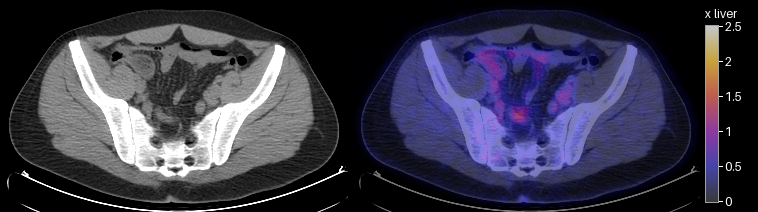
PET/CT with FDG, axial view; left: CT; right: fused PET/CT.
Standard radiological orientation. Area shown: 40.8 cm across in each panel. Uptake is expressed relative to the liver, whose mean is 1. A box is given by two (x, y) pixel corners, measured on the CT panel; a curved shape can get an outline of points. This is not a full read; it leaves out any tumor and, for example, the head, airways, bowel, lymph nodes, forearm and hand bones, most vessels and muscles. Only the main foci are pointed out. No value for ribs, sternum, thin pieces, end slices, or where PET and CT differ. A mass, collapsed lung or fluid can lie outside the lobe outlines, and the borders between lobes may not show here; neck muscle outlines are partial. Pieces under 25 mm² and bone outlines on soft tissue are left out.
Pelvis.
Left iliac artery: (215, 74)-(222, 80). Right iliac artery at (136, 75)-(140, 80). Left iliac vein at (206, 84)-(218, 103). Right iliac vein at (136, 81)-(144, 92). The left paraspinal muscles are at (190, 172)-(200, 180). The left gluteus maximus is at (213, 134)-(299, 178), about 0.2 x liver. The right gluteus maximus is at outline (50, 125) (69, 128) (97, 141) (132, 166) (142, 180) (128, 180) (65, 152) (55, 143), about 0.2 x liver. The left gluteus medius is at (238, 71)-(309, 142), about 0.2 x liver. Right gluteus medius, (40, 63)-(109, 139), about 0.3 x liver. Left gluteus minimus, outline (284, 58) (291, 62) (294, 71) (281, 98) (268, 111) (251, 117) (251, 113) (272, 91), about 0.2 x liver. The right gluteus minimus is at outline (65, 55) (70, 58) (79, 84) (99, 109) (100, 116) (90, 112) (69, 92) (61, 66), about 0.4 x liver. The left iliopsoas muscle is at (217, 50)-(272, 102), about 0.2 x liver. Right iliopsoas muscle (87, 52)-(136, 98): about 0.3 x liver. Left iliac bone outline (276, 45) (284, 49) (284, 54) (269, 94) (241, 122) (227, 158) (220, 164) (215, 163) (212, 139) (220, 110) (228, 104) (245, 101) (256, 90) (271, 63): about 0.4 x liver. Right iliac bone outline (75, 40) (79, 43) (97, 85) (112, 98) (122, 100) (127, 105) (134, 153) (133, 158) (126, 162) (117, 152) (103, 111) (82, 86) (69, 47) (69, 43): about 0.5 x liver. Sacrum, (129, 108)-(219, 176), about 0.5 x liver.